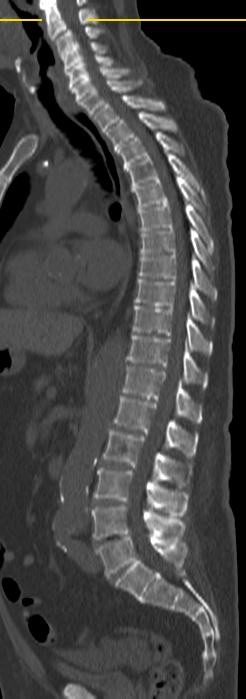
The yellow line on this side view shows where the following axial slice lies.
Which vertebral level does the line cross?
The line crosses the C2 vertebral body.
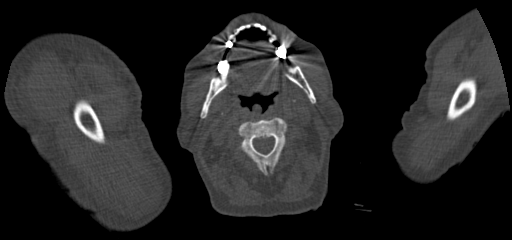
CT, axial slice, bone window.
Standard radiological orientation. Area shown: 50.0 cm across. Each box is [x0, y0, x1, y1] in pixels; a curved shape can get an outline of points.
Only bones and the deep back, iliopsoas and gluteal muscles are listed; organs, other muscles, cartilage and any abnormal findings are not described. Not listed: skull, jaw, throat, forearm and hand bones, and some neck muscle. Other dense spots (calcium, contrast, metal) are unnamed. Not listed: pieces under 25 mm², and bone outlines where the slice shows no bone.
Labeled structures:
C2 vertebra: [238, 118, 285, 174]
Left humerus: [447, 76, 476, 120]
Right humerus: [73, 98, 104, 143]